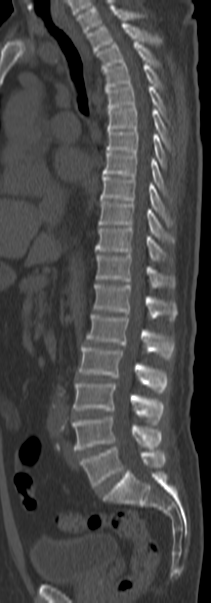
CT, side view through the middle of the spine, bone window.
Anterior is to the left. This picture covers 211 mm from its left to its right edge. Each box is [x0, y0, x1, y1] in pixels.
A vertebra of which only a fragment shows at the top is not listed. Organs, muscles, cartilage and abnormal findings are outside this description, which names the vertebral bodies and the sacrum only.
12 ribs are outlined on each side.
Numbering runs down from C1 and counts 12 vertebrae as thoracic, with or without ribs. That leaves six lumbar vertebrae above the sacrum. Other ways of numbering can give other names.
C7: [70, 0, 88, 10] (cut by the top edge). T1 at [78, 11, 100, 28]. T2: [89, 28, 110, 48]. T3: [99, 47, 121, 65]. T4 at [106, 66, 128, 86]. T5 at [108, 87, 134, 107]. T6 at [109, 108, 136, 128]. T7 at [109, 132, 138, 152]. T8: [106, 156, 136, 176]. The T9 vertebra is at [104, 180, 134, 200]. T10: [101, 204, 133, 224]. T11: [99, 231, 131, 251]. The T12 vertebra is at [96, 256, 130, 278]. L1 at [95, 285, 130, 311]. The L2 vertebra is at [90, 315, 127, 341]. The L3 vertebra is at [81, 348, 119, 375]. L4: [74, 384, 113, 409]. The L5 vertebra is at [74, 417, 114, 448]. The L6 vertebra is at [83, 449, 121, 483]. The sacrum and coccyx are at [104, 468, 186, 575].